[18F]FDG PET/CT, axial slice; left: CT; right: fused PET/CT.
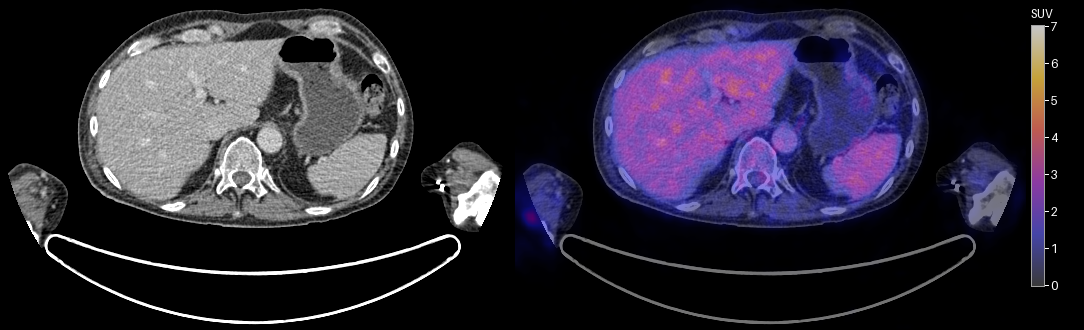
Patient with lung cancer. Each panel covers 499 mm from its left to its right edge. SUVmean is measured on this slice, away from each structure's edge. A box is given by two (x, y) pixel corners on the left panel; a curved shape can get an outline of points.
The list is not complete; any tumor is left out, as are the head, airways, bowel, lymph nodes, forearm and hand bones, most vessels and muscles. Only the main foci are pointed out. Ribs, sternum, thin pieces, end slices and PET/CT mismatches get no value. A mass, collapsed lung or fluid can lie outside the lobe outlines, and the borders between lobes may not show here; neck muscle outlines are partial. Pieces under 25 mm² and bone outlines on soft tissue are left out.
Abdomen.
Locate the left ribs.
At (374, 56)-(389, 71) and (397, 98)-(403, 114) and (391, 140)-(398, 155) and (262, 170)-(279, 191) and (362, 176)-(378, 197) and (308, 208)-(330, 214).
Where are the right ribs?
At (128, 43)-(139, 54) and (99, 70)-(110, 86) and (91, 116)-(96, 134) and (103, 167)-(119, 188) and (216, 170)-(220, 176) and (160, 202)-(184, 210).
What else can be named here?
Vertebra: (217, 136)-(266, 197); SUVmean 1.9
Stomach: (276, 33)-(364, 154); SUVmean 1.0
Liver: (97, 38)-(282, 200); SUVmean 2.5
Spleen: (308, 133)-(386, 199); SUVmean 2.6
Portal and splenic vein: (187, 69)-(206, 103) and (151, 112)-(167, 119)
Right deep back muscles: (190, 193)-(233, 214); SUVmean 0.8
Left deep back muscles: (243, 197)-(298, 219); SUVmean 1.0
Inferior vena cava: (203, 120)-(230, 140); SUVmean 2.3
Left humerus: (454, 171)-(498, 222); SUVmean 0.3
Aorta: (257, 127)-(281, 152); SUVmean 2.0